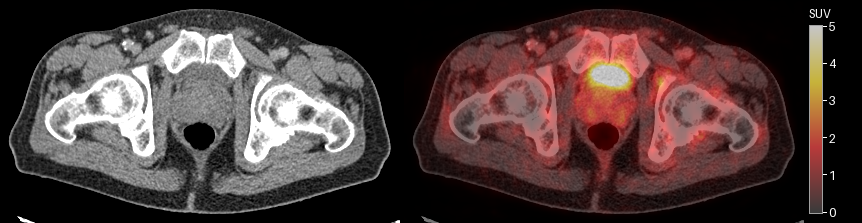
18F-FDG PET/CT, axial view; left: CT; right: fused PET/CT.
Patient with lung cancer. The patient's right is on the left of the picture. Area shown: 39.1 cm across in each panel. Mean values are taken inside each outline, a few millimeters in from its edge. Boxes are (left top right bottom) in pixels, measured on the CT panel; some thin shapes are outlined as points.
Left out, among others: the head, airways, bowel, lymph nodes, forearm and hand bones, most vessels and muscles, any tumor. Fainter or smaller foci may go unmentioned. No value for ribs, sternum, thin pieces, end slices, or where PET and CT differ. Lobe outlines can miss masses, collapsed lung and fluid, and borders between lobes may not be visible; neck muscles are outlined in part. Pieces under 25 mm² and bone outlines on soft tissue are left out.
Pelvic level.
[{"structure": "urinary bladder", "location": "(183 65 226 89)", "uptake": "peak above SUV 5, the top of the scale"}, {"structure": "left femoral artery", "location": "(279 47 287 56)"}, {"structure": "right femoral artery", "location": "(122 39 133 49)"}, {"structure": "left femoral vein", "location": "(270 50 278 59)"}, {"structure": "right femoral vein", "location": "(131 43 139 52)"}, {"structure": "left gluteus maximus", "location": "(216 153 347 193)", "uptake": "SUVmean 0.6"}, {"structure": "right gluteus maximus", "location": "outline 42,139 62,145 77,142 99,145 137,167 170,171 178,177 178,184 170,190 153,189 128,183 92,167 63,163 39,149 37,144", "uptake": "SUVmean 0.5"}, {"structure": "left iliopsoas", "location": "(285 56 321 95)", "uptake": "SUVmean 0.8"}, {"structure": "right iliopsoas", "location": "(86 45 122 70)", "uptake": "SUVmean 0.8"}, {"structure": "left hip bone around the acetabulum", "location": "(245 76 289 163)", "uptake": "SUVmean 1.2"}, {"structure": "left pubic bone", "location": "(207 34 244 76)", "uptake": "SUVmean 1.7"}, {"structure": "right hip bone around the acetabulum", "location": "(119 65 153 156)", "uptake": "SUVmean 0.9"}, {"structure": "right pubic bone", "location": "(163 30 204 72)", "uptake": "SUVmean 1.5"}, {"structure": "left femur", "location": "(258 83 353 152)", "uptake": "SUVmean 0.6"}, {"structure": "right femur", "location": "(45 73 143 143)", "uptake": "SUVmean 0.6"}]